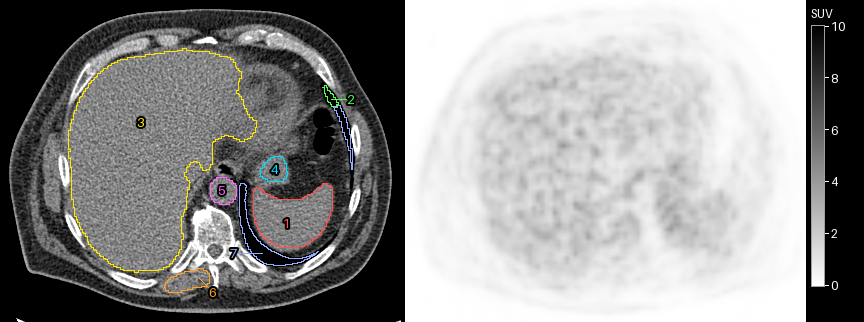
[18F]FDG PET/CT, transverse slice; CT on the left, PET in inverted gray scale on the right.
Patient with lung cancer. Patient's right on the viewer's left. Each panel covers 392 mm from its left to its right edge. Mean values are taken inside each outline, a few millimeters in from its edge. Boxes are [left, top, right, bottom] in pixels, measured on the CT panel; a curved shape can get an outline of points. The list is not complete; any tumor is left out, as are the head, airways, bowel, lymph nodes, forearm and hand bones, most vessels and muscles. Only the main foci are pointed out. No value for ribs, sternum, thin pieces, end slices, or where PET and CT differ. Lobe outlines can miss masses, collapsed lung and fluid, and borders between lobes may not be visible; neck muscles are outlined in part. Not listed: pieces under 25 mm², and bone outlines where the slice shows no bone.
Lower chest and upper abdomen.
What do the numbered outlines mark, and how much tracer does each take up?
1: spleen, SUVmean 2.2, above the liver
2: left upper lobe
3: liver, SUVmean 1.9
4: stomach
5: aorta, SUVmean 2.2, above the liver
6: right deep back muscles, SUVmean 0.8
7: left lower lobe
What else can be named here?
Inferior vena cava: [185, 162, 201, 181]
Left deep back muscles: [220, 267, 266, 289]; SUVmean 0.6
Vertebrae (parts of two levels): [192, 207, 242, 270] and [209, 265, 217, 287]; SUVmean 1.9
Right ribs: outline 87,65 89,65 89,72 92,73 92,76 87,80 75,99 68,104 77,79 and [59, 157, 69, 187] and [67, 214, 84, 247] and [171, 243, 195, 273] and [113, 273, 156, 287]
Left ribs: [317, 59, 333, 87] and [351, 125, 360, 155] and [348, 190, 360, 216] and outline 236,242 253,259 263,264 267,271 260,272 250,269 236,253 and outline 328,247 333,247 333,249 320,264 293,278 285,276 285,274 301,270 308,260 318,256